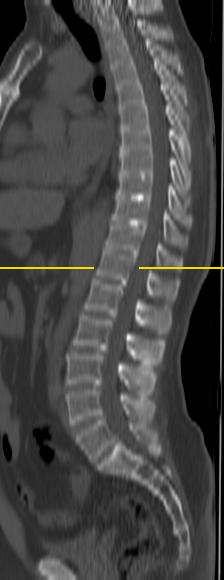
Sagittal CT along the spine; the yellow line, broken over the vertebra, marks the level of the next picture.
Level: T12.
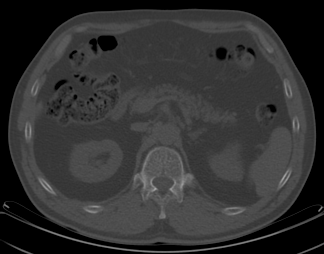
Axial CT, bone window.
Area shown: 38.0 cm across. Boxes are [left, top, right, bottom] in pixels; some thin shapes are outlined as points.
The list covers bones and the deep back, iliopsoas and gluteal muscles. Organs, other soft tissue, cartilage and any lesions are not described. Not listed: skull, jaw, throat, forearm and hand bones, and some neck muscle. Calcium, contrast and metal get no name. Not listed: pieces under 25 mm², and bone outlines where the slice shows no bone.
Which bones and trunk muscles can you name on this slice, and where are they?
Part of T11 at [155, 196, 165, 218]. T12 vertebra at [141, 147, 184, 201]. Left 8th rib: [284, 80, 291, 97]. The left 9th rib is at [293, 117, 298, 131]. Left 10th rib at [278, 169, 291, 188]. The left 11th rib is at [223, 207, 245, 214]. Right 8th rib at [31, 80, 38, 95]. The right 9th rib is at [25, 122, 30, 139]. The right 10th rib is at [38, 177, 54, 194]. Right 11th rib at [83, 206, 101, 212]. Right 12th rib: [135, 176, 139, 183]. Left deep back muscles: [169, 198, 224, 231]. Right deep back muscles: [94, 197, 155, 229].